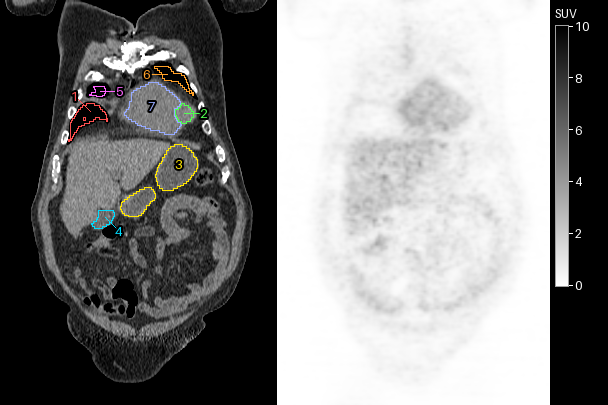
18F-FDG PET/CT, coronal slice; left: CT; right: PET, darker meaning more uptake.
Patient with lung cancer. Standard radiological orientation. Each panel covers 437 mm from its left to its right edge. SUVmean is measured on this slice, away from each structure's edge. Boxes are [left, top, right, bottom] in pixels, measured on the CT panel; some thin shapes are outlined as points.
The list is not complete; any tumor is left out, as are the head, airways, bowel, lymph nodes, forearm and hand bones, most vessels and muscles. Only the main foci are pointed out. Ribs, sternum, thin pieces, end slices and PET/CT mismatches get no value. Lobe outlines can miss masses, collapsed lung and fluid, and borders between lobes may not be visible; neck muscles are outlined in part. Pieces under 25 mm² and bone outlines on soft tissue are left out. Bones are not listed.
The plane lies in the front part of the trunk.
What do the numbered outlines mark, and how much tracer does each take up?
1: right middle lobe, SUVmean 0.5, well below the liver
2: myocardium, SUVmean 1.8, similar to the liver
3: stomach, SUVmean 1.0, below the liver
4: gallbladder, SUVmean 1.5, below the liver
5: right upper lobe
6: left upper lobe
7: right ventricle, SUVmean 2.4, above the liver
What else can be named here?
Liver: [60, 139, 169, 237]; SUVmean 2.0
Portal and splenic vein: [113, 172, 120, 179]